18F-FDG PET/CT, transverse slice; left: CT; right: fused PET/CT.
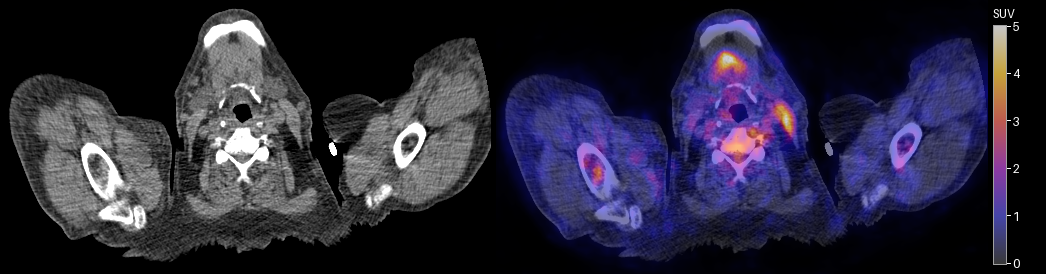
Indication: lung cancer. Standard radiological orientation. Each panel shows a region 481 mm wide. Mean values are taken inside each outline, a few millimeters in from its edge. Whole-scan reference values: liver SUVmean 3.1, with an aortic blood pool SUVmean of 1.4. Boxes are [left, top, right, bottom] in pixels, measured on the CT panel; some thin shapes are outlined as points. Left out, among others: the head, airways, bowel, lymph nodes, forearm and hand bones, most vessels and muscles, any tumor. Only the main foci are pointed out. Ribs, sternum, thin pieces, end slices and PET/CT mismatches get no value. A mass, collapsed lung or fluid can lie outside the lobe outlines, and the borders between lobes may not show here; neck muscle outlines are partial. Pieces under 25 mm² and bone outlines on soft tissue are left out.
Level of the middle cervical spine.
[{"structure": "left clavicle", "location": "[366, 196, 371, 204]"}, {"structure": "right clavicle", "location": "[133, 206, 145, 227]"}, {"structure": "left humerus", "location": "[393, 122, 425, 169]", "uptake": "SUVmean about 1.4"}, {"structure": "right humerus", "location": "[81, 142, 129, 205]", "uptake": "SUVmean about 1.7"}, {"structure": "left scapula", "location": "[374, 186, 394, 201]"}, {"structure": "right scapula", "location": "[99, 200, 132, 224]", "uptake": "SUVmean about 0.7"}, {"structure": "cervical vertebrae (parts of two levels)", "location": "[226, 128, 270, 151] and [214, 137, 222, 145] and outline 263,146 267,148 267,157 265,159 257,157 247,166 245,174 248,182 242,177 240,179 240,169 230,157 225,161 217,161 217,152 220,149 230,155 235,162 243,165", "uptake": "SUVmean about 2.7"}]
A focus of increased uptake lies at the level of the middle of the neck, over 4 cm in front of the spine, at [226, 54, 239, 65]; peak over SUV 5, where the scale ends. There is a focus of increased uptake at the level of the middle of the neck, far left of the midline (peak over SUV 5, where the scale ends), at [287, 113, 293, 126].